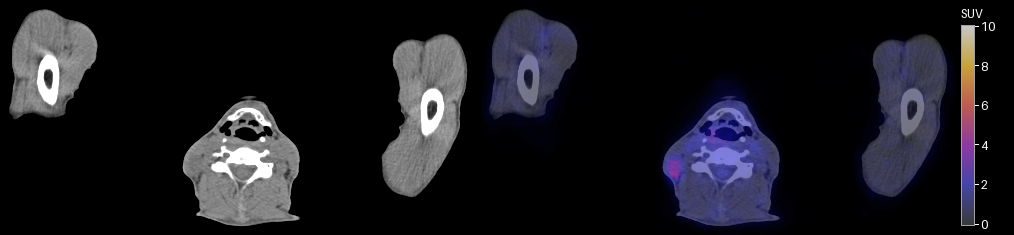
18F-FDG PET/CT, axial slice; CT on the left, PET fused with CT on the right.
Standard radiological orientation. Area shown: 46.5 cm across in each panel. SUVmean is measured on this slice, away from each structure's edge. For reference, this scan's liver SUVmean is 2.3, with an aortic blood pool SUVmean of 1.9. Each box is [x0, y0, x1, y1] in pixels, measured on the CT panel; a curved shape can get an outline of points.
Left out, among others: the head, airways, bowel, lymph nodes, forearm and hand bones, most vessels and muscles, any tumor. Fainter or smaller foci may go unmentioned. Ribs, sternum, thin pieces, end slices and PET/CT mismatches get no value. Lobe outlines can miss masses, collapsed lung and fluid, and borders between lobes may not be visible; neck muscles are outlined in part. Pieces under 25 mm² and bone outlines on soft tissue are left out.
Level of the middle cervical spine.
Left humerus, [421, 87, 443, 134], SUVmean 0.4. Right humerus [37, 52, 58, 103]: SUVmean 0.5. Cervical vertebra, outline 221,147 230,151 247,148 256,153 267,150 266,155 258,160 262,164 272,164 269,177 256,177 247,183 258,165 227,161 229,152 213,155 220,153 and [211, 162, 230, 175], SUVmean 1.9.
There is a focus of increased uptake in the middle of the neck, far right of the midline (peak SUV 3.9 in this picture), at [190, 161, 198, 177].